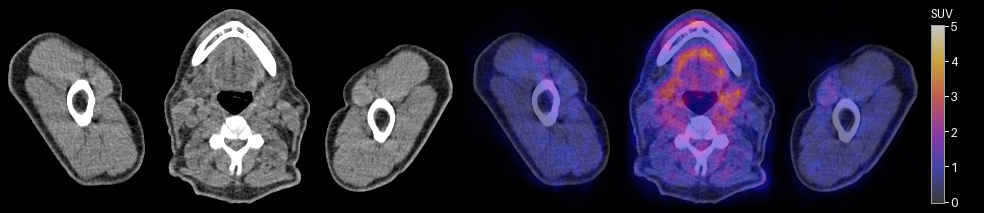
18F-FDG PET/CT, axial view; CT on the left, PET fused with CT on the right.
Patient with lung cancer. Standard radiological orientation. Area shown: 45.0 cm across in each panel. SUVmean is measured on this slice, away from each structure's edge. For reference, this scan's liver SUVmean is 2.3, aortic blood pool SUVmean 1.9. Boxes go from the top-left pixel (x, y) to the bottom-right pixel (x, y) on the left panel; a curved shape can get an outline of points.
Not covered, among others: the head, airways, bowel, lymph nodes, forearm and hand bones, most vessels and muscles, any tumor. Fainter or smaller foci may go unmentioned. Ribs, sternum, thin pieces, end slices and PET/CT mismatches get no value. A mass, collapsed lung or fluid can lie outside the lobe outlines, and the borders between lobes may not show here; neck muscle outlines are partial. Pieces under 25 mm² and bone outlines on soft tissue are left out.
Level of the middle cervical spine.
Structures:
- Left humerus: (368, 98) to (394, 142); SUVmean about 0.5
- Right humerus: (67, 79) to (94, 126); SUVmean about 0.8
- Cervical vertebrae (parts of two levels): (226, 117) to (245, 127) and outline (223, 125) (235, 136) (223, 136) (222, 142) (236, 153) (248, 144) (247, 136) (240, 138) (246, 126) (250, 128) (251, 136) (261, 136) (262, 144) (249, 147) (241, 157) (239, 173) (236, 164) (232, 172) (229, 170) (231, 157) (222, 147) (214, 149) (210, 145) (211, 137) (213, 134) (219, 136)
There is a focus of increased uptake at the level of the middle of the neck, over 4 cm in front of the spine, near the midline (peak SUV 3.4 in this picture), at (237, 50) to (246, 58). Focal uptake at the level of the middle of the neck, over 4 cm in front of the spine, at (216, 54) to (225, 59): peak SUV 3.3 in this picture.